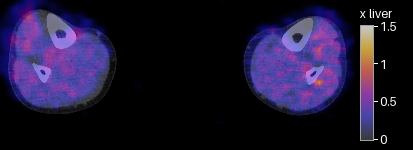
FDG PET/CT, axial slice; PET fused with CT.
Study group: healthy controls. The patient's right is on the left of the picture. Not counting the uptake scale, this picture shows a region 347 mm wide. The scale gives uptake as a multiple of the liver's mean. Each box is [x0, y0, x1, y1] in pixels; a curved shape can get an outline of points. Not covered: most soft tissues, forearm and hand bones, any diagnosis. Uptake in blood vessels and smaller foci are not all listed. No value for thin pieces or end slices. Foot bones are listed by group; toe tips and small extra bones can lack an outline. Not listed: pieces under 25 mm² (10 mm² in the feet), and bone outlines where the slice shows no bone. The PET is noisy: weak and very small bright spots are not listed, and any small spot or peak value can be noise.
Lower legs.
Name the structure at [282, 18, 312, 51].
Left tibia, mean uptake 0.1 times the liver's.
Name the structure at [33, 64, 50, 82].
Right fibula.
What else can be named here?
Right tibia: [47, 14, 75, 49]; mean uptake 0.2 times the liver's
Left fibula: [306, 66, 322, 83]